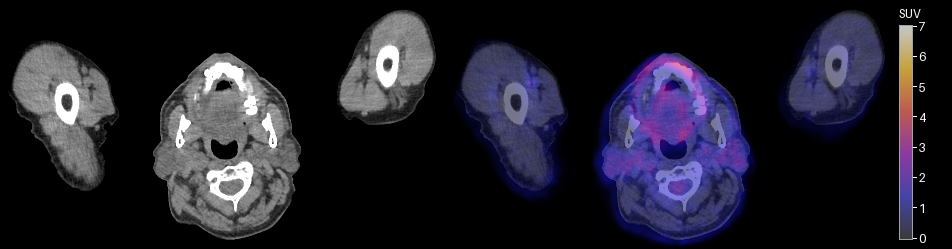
PET/CT with FDG, axial slice; CT on the left, PET fused with CT on the right.
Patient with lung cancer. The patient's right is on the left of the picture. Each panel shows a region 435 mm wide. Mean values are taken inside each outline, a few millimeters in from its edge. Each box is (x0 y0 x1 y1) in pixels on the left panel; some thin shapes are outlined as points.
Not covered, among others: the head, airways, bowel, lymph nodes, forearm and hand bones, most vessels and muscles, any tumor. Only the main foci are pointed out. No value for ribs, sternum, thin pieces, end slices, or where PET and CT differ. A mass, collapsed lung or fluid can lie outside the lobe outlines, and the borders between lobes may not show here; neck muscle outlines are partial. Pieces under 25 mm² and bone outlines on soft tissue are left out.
Level of the upper cervical spine.
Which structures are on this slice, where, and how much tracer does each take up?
On this slice:
Left humerus: (376 44 398 85); mean SUV 0.4
Right humerus: (55 82 78 124); mean SUV 0.4
Cervical vertebra: (207 162 252 207); mean SUV 1.2